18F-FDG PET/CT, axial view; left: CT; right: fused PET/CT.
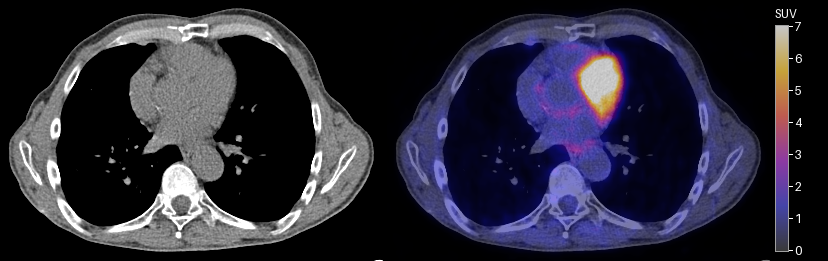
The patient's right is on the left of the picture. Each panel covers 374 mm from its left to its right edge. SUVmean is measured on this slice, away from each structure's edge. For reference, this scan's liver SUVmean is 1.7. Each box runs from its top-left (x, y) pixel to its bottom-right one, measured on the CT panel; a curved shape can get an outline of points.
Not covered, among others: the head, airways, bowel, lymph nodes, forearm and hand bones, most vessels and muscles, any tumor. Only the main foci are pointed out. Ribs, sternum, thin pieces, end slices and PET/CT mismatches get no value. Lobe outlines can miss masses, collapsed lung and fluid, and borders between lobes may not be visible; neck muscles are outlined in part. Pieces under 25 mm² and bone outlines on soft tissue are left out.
Chest.
Anatomy and uptake:
- Left lower lobe: (206, 130) to (314, 220); SUVmean 0.4, well below the liver
- Right lower lobe: (56, 118) to (180, 225); SUVmean 0.5, well below the liver
- Right middle lobe: (61, 44) to (152, 134); SUVmean 0.3, well below the liver
- Left upper lobe: (220, 37) to (313, 134); SUVmean 0.3, well below the liver
- Myocardium: (189, 55) to (239, 113); above SUV 7, the top of the scale
- Left atrium: (157, 103) to (214, 143); SUVmean 1.5, similar to the liver
- Right atrium: (126, 67) to (157, 120); SUVmean 1.2, below the liver
- Left ventricle: (189, 69) to (226, 109); SUVmean 5.2, well above the liver
- Right ventricle: (160, 43) to (212, 76); SUVmean 1.5, similar to the liver
- Aorta: (193, 146) to (223, 182) and (155, 81) to (183, 106); SUVmean 1.1, below the liver
- Left deep back muscles: (186, 221) to (236, 242); SUVmean 1.2
- Right deep back muscles: (138, 221) to (174, 242); SUVmean 1.0
- Left scapula: outline (353, 147) (355, 152) (347, 166) (332, 186) (323, 192) (324, 186) (337, 169) (341, 156)
- Right scapula: outline (22, 141) (30, 147) (31, 162) (40, 183) (34, 179) (23, 160) (20, 150)
- Sternum: (178, 24) to (207, 40)
- Vertebrae (parts of two levels): (163, 164) to (205, 214) and (169, 215) to (194, 228) and (206, 215) to (214, 225)
- Right ribs: (65, 67) to (79, 93) and (51, 120) to (60, 137) and (48, 161) to (60, 188) and outline (157, 196) (160, 197) (162, 204) (147, 223) (125, 230) (111, 230) (142, 215) (154, 203) and (59, 200) to (84, 231)
- Left ribs: (275, 44) to (284, 53) and (312, 104) to (320, 133) and (310, 153) to (320, 174) and (301, 181) to (314, 202) and outline (203, 191) (219, 209) (250, 223) (252, 228) (216, 218) (200, 200) and (272, 211) to (298, 233)